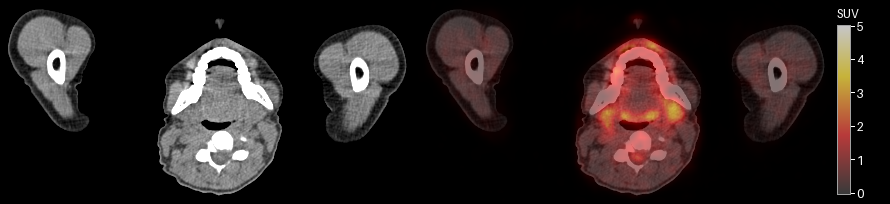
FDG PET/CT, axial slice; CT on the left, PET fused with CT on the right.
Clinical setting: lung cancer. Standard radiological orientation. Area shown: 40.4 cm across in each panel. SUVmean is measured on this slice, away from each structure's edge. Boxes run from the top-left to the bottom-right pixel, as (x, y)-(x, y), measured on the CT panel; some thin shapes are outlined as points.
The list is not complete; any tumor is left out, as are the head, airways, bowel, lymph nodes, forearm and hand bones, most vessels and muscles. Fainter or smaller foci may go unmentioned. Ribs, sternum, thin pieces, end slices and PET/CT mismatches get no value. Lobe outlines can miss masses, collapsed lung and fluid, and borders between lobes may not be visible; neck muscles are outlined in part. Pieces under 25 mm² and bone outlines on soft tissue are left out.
Level of the middle cervical spine.
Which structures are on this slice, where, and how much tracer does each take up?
On this slice:
Left humerus: (350, 57)-(368, 92); SUVmean about 0.2
Right humerus: (47, 49)-(65, 84); SUVmean about 0.4
Cervical vertebrae (parts of two levels): (212, 131)-(231, 149) and (195, 142)-(224, 170) and (235, 151)-(247, 159) and (234, 151)-(242, 156); SUVmean about 1.5
Focal uptake at the level of the middle of the neck, left of the midline, in front of the spine, at (249, 102)-(261, 119): peak SUV 3.3 in this picture. There is a focus of increased uptake at the level of the middle of the neck, left of the midline, in front of the spine (peak SUV 3.1 in this picture), at (227, 112)-(238, 119). There is a focus of increased uptake at the level of the middle of the neck, right of the midline, in front of the spine (peak SUV 3.0 in this picture), at (184, 110)-(193, 125). A focus of increased uptake lies at the level of the middle of the neck, right of the midline, in front of the spine, at (204, 113)-(210, 118); peak SUV 3.0 in this picture.